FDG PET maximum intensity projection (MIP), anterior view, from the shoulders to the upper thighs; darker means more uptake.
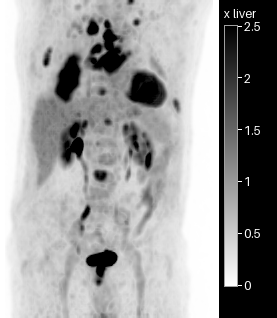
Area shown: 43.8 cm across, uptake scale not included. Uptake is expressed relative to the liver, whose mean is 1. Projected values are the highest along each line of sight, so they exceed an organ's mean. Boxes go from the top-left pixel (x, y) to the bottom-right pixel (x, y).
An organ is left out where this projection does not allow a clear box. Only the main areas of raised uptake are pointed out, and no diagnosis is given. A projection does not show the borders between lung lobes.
The heart is at (92, 60) to (167, 113), peak above the display maximum of 2.5 x liver. The liver is at (31, 94) to (133, 195), around 1.1 on the scale as projected. Spleen, (127, 97) to (173, 145), around 0.9 on the scale as projected. Right kidney, (55, 117) to (88, 165), peak above the display maximum of 2.5 x liver. The left kidney is at (121, 122) to (156, 170), peak above the display maximum of 2.5 x liver. Bladder, (85, 249) to (117, 278), peak above the display maximum of 2.5 x liver.
There is a focus of increased uptake in the chest, near the midline (peak above the display maximum of 2.5 x liver), at (102, 32) to (120, 42). A focus of increased uptake lies in the right lung field, in or next to the upper lobe of the right lung, at (85, 17) to (99, 35); peak above the display maximum of 2.5 x liver. Increased uptake in the chest, near the midline covers (84, 41) to (130, 70) (peak above the display maximum of 2.5 x liver). There is a focus of increased uptake in the chest, near the midline (peak above the display maximum of 2.5 x liver), at (102, 19) to (115, 34). An area of increased uptake lies in the chest, right of the midline, covering (53, 52) to (82, 103); peak above the display maximum of 2.5 x liver. There is a focus of increased uptake over a right rib (peak above the display maximum of 2.5 x liver), at (42, 52) to (50, 65).
Further areas of uptake project over the abdomen or pelvis at (81, 204) to (90, 218); peak above the display maximum of 2.5 x liver.